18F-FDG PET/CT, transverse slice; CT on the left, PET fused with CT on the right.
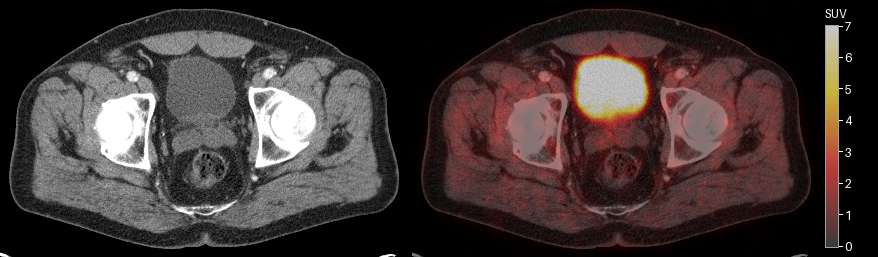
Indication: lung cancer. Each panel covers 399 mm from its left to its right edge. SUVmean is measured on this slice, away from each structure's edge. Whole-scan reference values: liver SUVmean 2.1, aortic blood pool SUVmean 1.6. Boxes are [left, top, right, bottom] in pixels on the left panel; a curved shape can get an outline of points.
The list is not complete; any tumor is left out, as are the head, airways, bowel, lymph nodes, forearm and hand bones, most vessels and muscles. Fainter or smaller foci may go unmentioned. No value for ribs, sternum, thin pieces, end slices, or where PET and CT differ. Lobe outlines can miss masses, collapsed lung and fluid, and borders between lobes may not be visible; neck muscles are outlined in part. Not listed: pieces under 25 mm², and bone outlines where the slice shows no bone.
Pelvic level.
Structures:
Urinary bladder: [167, 56, 234, 124]; peak above SUV 7, the top of the scale
Left external iliac or femoral artery: [264, 68, 275, 78]
Right external iliac or femoral artery: [127, 71, 137, 81]
Left external iliac or femoral vein: [252, 73, 266, 86]
Right external iliac or femoral vein: [138, 77, 152, 90]
Left gluteus maximus: [225, 154, 375, 226]; SUVmean 0.6
Right gluteus maximus: [35, 167, 175, 230]; SUVmean 0.7
Left gluteus medius: [321, 97, 366, 166]; SUVmean 0.8
Right gluteus medius: [32, 94, 77, 169]; SUVmean 1.0
Left gluteus minimus: outline 335,90 341,94 337,126 320,152 310,155 310,148 326,121 330,94; SUVmean 0.8
Right gluteus minimus: outline 73,103 87,138 106,161 90,158 76,147 65,124; SUVmean 1.0
Left iliopsoas: [275, 63, 326, 92]; SUVmean 0.9
Right iliopsoas: [85, 68, 129, 96]; SUVmean 1.1
Left ilium and acetabulum: [249, 87, 308, 167]; SUVmean 0.8
Right ilium and acetabulum: [96, 93, 155, 169]; SUVmean 0.8
Sacrum: [175, 202, 232, 215]
Left femur: [272, 100, 315, 140]; SUVmean 0.5
Right femur: [93, 109, 129, 140]; SUVmean 0.5